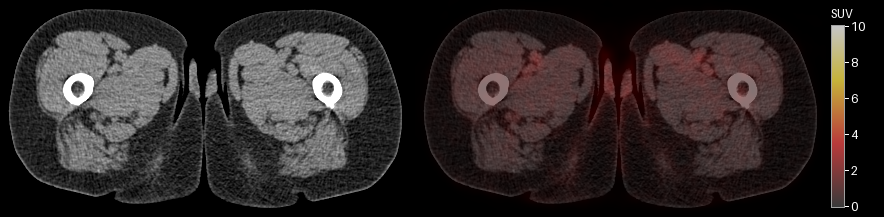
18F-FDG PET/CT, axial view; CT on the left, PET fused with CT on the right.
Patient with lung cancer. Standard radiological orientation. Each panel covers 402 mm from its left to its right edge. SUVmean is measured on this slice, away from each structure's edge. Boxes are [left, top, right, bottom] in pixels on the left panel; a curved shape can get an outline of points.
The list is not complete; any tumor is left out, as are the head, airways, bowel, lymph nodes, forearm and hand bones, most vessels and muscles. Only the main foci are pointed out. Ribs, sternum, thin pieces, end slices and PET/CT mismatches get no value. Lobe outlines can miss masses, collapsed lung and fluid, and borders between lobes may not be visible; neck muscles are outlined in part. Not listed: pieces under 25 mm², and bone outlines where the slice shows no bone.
Level of the upper thighs, below the pelvic bones.
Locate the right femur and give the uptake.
At [63, 73, 93, 105]; SUVmean 0.7.
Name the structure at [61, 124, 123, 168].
Right gluteus maximus, SUVmean 0.5.
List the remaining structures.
Left femur: [313, 73, 341, 107]; SUVmean 0.8
Left gluteus maximus: [287, 121, 340, 171]; SUVmean 0.5